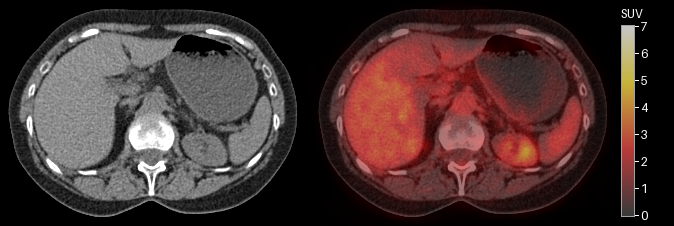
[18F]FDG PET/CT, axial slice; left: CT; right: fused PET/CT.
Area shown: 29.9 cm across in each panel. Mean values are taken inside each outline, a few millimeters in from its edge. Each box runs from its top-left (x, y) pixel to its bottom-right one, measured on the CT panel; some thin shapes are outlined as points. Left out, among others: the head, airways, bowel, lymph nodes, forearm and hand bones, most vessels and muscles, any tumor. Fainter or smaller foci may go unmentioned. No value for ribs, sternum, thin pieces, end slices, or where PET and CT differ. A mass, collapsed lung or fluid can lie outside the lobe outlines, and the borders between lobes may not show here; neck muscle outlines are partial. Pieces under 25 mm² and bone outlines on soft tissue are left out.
Abdominal level.
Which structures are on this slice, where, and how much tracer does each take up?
[{"structure": "left kidney", "location": "(182, 132) to (226, 165)", "uptake": "SUVmean about 2.9"}, {"structure": "liver", "location": "(34, 34) to (176, 167)", "uptake": "SUVmean about 2.5"}, {"structure": "spleen", "location": "(228, 96) to (270, 164)", "uptake": "SUVmean about 2.2"}, {"structure": "stomach", "location": "(165, 34) to (257, 121)", "uptake": "SUVmean about 0.6"}, {"structure": "aorta", "location": "(142, 92) to (166, 111)", "uptake": "SUVmean about 2.3"}, {"structure": "inferior vena cava", "location": "(122, 97) to (136, 105)"}, {"structure": "portal and splenic vein", "location": "(122, 83) to (138, 93)"}, {"structure": "left deep back muscles", "location": "(157, 168) to (220, 198)", "uptake": "SUVmean about 0.9"}, {"structure": "right deep back muscles", "location": "(79, 171) to (144, 198)", "uptake": "SUVmean about 0.9"}, {"structure": "right psoas", "location": "(124, 143) to (129, 153)"}, {"structure": "vertebra", "location": "(130, 125) to (173, 150) and (137, 162) to (164, 195)"}, {"structure": "right ribs", "location": "(40, 62) to (50, 71) and (30, 85) to (35, 95) and (27, 116) to (32, 133) and (47, 159) to (61, 173) and (79, 171) to (95, 173)"}, {"structure": "left ribs", "location": "(262, 65) to (270, 76) and (270, 83) to (275, 95) and (274, 114) to (278, 128) and (248, 152) to (261, 165) and (216, 168) to (229, 170)"}]
On PET there is increased uptake at (212, 148) to (218, 155), in or next to the left kidney (peak SUV 4.4 in this picture).